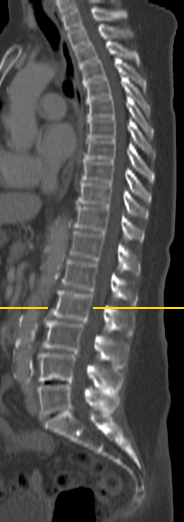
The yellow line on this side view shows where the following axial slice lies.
Level: L2.
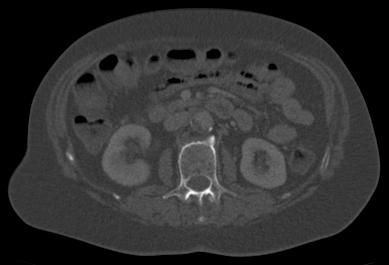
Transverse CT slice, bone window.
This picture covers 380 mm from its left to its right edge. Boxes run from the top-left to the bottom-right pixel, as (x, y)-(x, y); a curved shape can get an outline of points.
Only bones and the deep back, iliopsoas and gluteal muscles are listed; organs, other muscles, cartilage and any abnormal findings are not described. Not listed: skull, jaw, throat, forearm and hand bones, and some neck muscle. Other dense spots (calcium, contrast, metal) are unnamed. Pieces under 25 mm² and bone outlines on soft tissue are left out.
Anatomy:
- L2: (163, 138)-(236, 203)
- Left rib 11: (321, 148)-(328, 167)
- Left rib 12: (283, 193)-(290, 197)
- Right rib 11: (66, 153)-(73, 160)
- Left paraspinal muscles: (207, 194)-(263, 224)
- Right paraspinal muscles: (129, 199)-(197, 224)
- Left psoas muscle: (223, 150)-(234, 181)
- Right psoas muscle: (158, 151)-(171, 183)